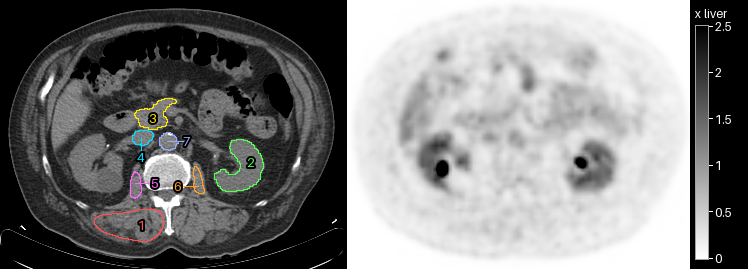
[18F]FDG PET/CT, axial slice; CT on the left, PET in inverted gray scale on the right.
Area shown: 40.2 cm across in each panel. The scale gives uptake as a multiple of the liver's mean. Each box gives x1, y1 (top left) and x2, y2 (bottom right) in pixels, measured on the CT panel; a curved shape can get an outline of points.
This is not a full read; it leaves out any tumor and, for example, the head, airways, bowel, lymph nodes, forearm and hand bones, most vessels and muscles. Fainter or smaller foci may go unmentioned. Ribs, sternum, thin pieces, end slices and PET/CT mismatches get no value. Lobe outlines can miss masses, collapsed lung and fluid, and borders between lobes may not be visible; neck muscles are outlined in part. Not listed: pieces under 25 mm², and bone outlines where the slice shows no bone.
Abdominal level.
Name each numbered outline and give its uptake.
1: right deep back muscles, mean uptake 0.4 times the liver's
2: left kidney, mean uptake 1.4 times the liver's
3: pancreas, mean uptake 0.7 times the liver's
4: inferior vena cava, mean uptake 0.9 times the liver's
5: right psoas, mean uptake 0.2 times the liver's
6: left psoas
7: aorta, mean uptake 0.8 times the liver's
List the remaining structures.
Right kidney: x1=68 y1=133 x2=122 y2=190; mean uptake 1.2 times the liver's
Liver: x1=52 y1=80 x2=89 y2=148; mean uptake on this slice 1.0 times the whole liver's mean
Stomach: x1=153 y1=85 x2=162 y2=90
Left deep back muscles: x1=174 y1=204 x2=242 y2=241; mean uptake 0.3 times the liver's
Vertebra: x1=143 y1=154 x2=189 y2=190 and outline 174,197 178,197 178,204 170,208 170,228 172,232 168,234 165,231 167,227 165,210 161,206 155,205 154,198 169,202; mean uptake 0.5 times the liver's
Right ribs: x1=43 y1=157 x2=49 y2=174 and x1=77 y1=202 x2=86 y2=208
Left ribs: x1=293 y1=158 x2=299 y2=170 and x1=256 y1=201 x2=266 y2=205
On PET there is increased uptake at x1=228 y1=157 x2=239 y2=168, in or next to the left kidney (peak above 2.5 times the liver's mean, the top of the scale). Increased uptake in or close to the right kidney lies at x1=88 y1=160 x2=100 y2=177; peak above 2.5 times the liver's mean, the top of the scale.